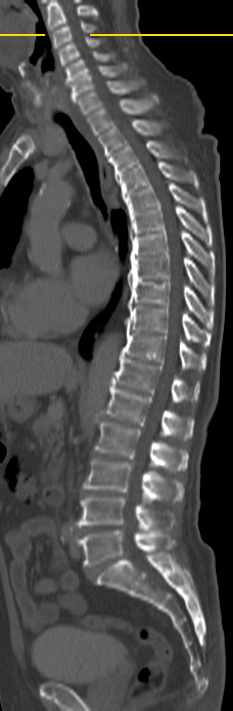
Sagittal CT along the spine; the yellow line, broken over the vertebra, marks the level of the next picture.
The line crosses the C3 vertebral body.
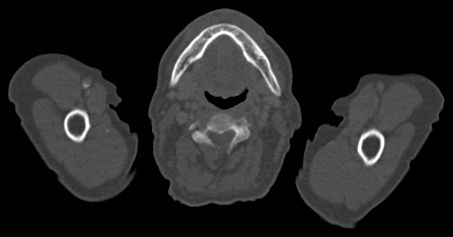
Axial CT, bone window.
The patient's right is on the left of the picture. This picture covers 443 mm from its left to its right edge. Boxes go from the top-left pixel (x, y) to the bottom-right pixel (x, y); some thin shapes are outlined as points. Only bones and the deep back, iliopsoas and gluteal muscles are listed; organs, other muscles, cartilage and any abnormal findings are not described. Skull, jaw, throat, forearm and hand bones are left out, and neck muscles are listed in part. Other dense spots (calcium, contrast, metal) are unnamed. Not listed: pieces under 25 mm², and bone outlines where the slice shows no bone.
| Structure | Location |
|---|---|
| C3 | (192, 114) to (250, 153) and (189, 122) to (199, 128) |
| left humerus | (357, 128) to (384, 166) |
| right humerus | (64, 108) to (90, 143) |